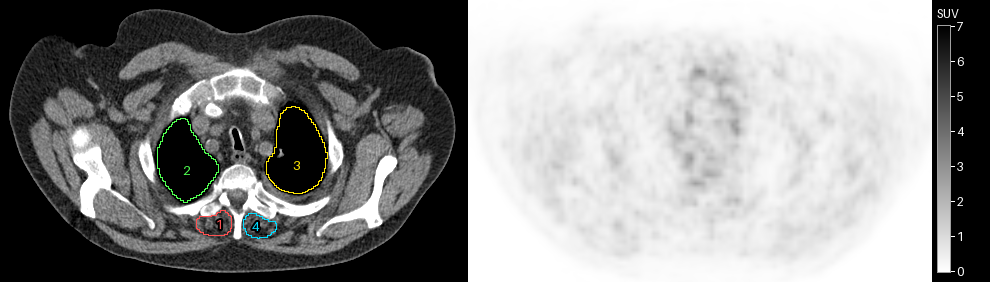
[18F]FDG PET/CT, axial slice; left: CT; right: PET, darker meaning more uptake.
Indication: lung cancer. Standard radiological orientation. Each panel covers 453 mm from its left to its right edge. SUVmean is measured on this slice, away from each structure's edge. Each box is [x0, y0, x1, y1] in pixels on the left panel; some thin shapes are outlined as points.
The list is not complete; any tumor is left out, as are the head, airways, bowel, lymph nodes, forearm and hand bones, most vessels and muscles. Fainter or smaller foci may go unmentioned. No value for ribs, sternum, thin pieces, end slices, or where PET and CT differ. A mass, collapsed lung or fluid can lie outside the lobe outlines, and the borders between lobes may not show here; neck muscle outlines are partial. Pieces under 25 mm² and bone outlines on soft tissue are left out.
The slice passes through the thoracic inlet.
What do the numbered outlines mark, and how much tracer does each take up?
1: right deep back muscles, SUVmean about 0.6
2: right upper lobe, SUVmean about 0.5
3: left upper lobe, SUVmean about 0.4
4: left deep back muscles, SUVmean about 0.5
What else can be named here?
Right clavicle: [205, 103, 221, 115]
Right humerus: [70, 128, 93, 150]
Left scapula: outline 385,155 393,156 396,164 382,184 377,207 380,223 369,227 362,219 338,221 329,224 327,230 321,230 321,226 332,218 350,212 368,199 373,191 377,165; SUVmean about 0.9
Right scapula: [73, 144, 120, 217]; SUVmean about 1.0
Sternum: [209, 68, 266, 101]
Vertebrae (parts of two levels): [219, 164, 256, 188] and outline 249,190 253,192 259,203 270,207 275,212 273,217 265,217 248,205 243,208 248,200 and [220, 193, 228, 205] and [202, 203, 219, 215] and [232, 210, 242, 238]; SUVmean about 1.5
Right ribs: [169, 89, 191, 118] and [140, 142, 153, 180] and outline 217,184 220,188 217,195 195,214 171,211 171,209 191,206 205,199 212,194
Left ribs: [329, 127, 342, 171] and outline 259,183 269,195 292,206 308,206 328,198 316,211 302,215 286,214 258,196 256,186